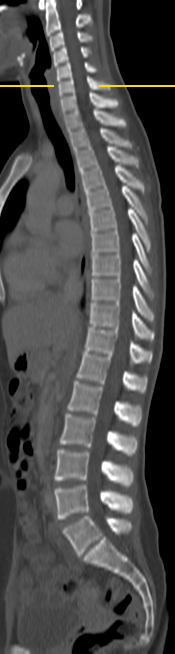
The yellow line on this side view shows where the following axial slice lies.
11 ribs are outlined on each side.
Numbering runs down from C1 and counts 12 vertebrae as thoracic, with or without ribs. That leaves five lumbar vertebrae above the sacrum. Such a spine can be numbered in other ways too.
The slice is at C6.
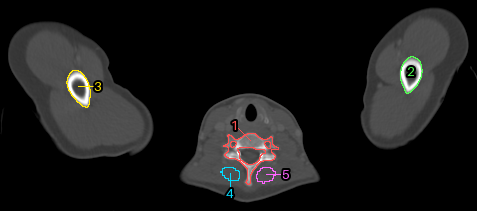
Axial CT, bone window.
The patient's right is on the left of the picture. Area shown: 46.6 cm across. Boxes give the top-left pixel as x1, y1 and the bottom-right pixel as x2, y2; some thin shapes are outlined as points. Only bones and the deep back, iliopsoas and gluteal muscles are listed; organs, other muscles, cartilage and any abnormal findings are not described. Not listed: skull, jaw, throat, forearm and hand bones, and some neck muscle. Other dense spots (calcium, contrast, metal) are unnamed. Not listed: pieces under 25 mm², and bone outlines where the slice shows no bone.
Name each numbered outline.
1: C6
2: left humerus
3: right humerus
4: right paraspinal muscles (part)
5: left paraspinal muscles (part)